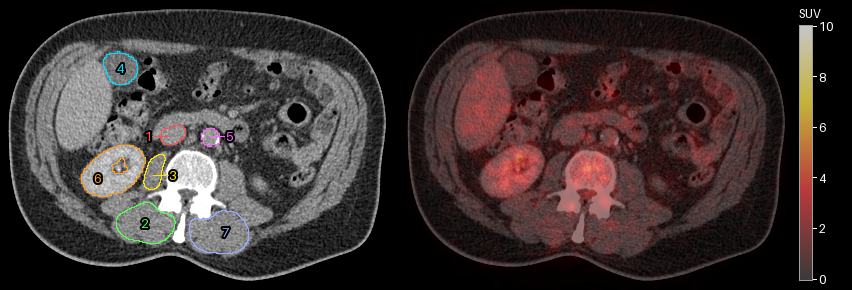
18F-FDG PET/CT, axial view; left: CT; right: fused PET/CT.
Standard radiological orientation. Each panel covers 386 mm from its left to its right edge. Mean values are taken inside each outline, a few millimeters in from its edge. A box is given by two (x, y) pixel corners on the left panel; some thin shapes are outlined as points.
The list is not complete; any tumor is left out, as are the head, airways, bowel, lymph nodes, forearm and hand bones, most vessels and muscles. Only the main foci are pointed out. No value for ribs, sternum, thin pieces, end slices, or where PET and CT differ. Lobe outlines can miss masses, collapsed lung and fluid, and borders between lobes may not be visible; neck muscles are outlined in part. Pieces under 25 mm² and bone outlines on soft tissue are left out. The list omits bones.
The slice passes through the abdomen.
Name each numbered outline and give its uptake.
1: IVC, mean SUV 1.0
2: right paraspinal muscles, mean SUV 0.9
3: right psoas muscle, mean SUV 0.8
4: gallbladder, mean SUV 1.1
5: aorta, mean SUV 1.6
6: right kidney, mean SUV 2.6
7: left paraspinal muscles, mean SUV 0.9
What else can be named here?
Left kidney: (254, 179)-(265, 189)
Liver: (55, 60)-(111, 149); mean SUV 1.9
Left psoas muscle: (217, 161)-(244, 199); mean SUV 0.9
Increased uptake in or close to the right kidney lies at (117, 154)-(123, 163); SUV up to 4.9 here.